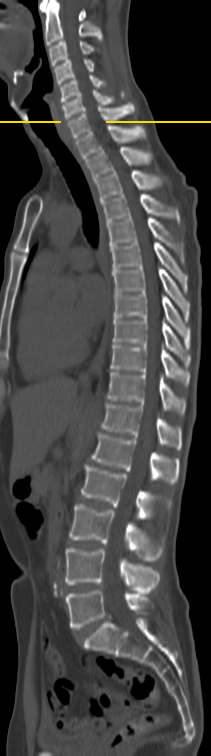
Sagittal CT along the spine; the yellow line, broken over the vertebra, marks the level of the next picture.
The line crosses the C7 vertebral body.
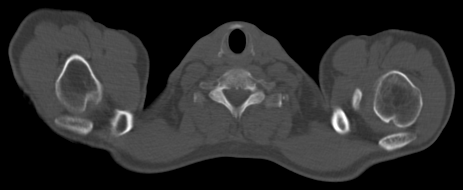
Transverse CT slice, bone window.
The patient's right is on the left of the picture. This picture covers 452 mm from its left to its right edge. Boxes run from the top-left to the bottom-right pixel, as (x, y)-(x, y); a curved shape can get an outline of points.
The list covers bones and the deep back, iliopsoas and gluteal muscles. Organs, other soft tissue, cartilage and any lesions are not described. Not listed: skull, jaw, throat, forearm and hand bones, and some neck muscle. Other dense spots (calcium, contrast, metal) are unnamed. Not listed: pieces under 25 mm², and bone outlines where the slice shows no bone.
Labeled structures:
- C7 vertebra: outline (230, 70) (243, 70) (255, 79) (275, 83) (267, 90) (256, 82) (255, 90) (263, 91) (264, 98) (248, 104) (238, 118) (224, 104) (208, 95) (209, 89) (199, 87) (201, 82) (211, 82) (215, 87) (219, 77)
- Part of T1: (265, 94)-(281, 106) and (195, 93)-(203, 102)
- Left clavicle: (331, 106)-(350, 134)
- Right clavicle: (110, 110)-(133, 135)
- Left humerus: (372, 70)-(422, 128)
- Right humerus: (55, 54)-(102, 114)
- Left scapula: (379, 130)-(414, 150) and (351, 88)-(361, 109)
- Right scapula: (56, 114)-(92, 134)
- Left deep back muscles (part): (244, 108)-(274, 139)
- Right deep back muscles (part): (198, 105)-(229, 136)